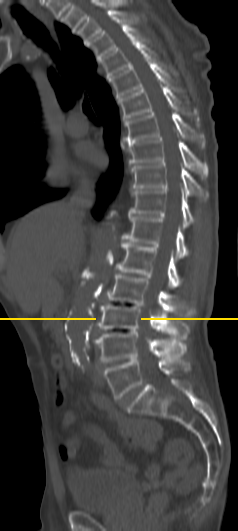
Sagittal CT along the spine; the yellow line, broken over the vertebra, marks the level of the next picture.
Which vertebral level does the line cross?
Level: L3.
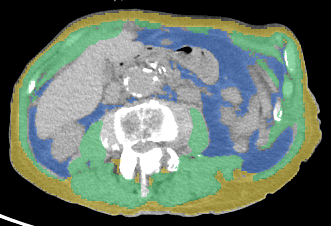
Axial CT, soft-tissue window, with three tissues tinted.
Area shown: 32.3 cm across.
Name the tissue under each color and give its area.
Green: skeletal muscle, 131 cm²
Yellow: subcutaneous fat, 82 cm²
Blue: visceral fat, 80 cm²